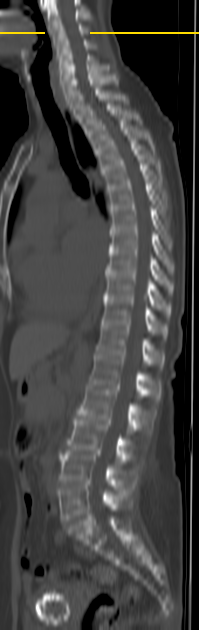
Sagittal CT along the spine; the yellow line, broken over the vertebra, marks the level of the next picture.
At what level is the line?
The line crosses the C3 vertebral body.
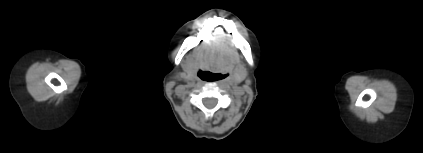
Transverse CT slice, soft-tissue window.
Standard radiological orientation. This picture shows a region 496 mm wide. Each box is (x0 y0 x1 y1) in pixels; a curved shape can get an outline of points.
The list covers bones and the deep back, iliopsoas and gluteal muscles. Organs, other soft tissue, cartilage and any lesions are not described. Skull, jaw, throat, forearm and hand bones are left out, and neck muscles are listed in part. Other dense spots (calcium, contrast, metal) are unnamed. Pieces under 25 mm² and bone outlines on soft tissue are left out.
Anatomy:
- Part of C2: (206 83 213 86)
- C3 vertebra: (190 86 229 118)
- Left humerus: (356 88 376 106)
- Right humerus: (45 72 65 92)